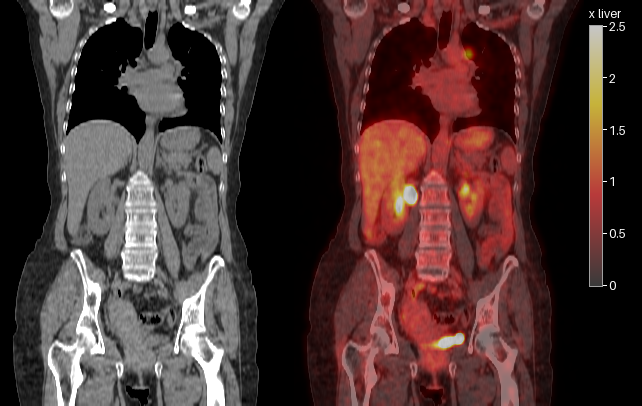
[18F]FDG PET/CT, coronal reformat; left: CT; right: fused PET/CT.
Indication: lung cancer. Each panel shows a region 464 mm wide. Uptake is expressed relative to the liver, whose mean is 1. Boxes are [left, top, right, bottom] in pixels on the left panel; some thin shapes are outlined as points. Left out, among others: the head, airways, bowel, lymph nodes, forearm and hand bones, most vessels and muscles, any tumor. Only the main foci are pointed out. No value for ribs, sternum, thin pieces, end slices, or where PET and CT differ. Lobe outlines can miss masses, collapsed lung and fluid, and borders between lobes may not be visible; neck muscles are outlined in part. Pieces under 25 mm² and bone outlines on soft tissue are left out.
The plane lies in the middle of the trunk.
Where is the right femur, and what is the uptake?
At [48, 331, 95, 405]; about 0.4 x liver.
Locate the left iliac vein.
At [156, 265, 166, 283].
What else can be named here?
Right kidney: [87, 178, 113, 233]; about 1.1 x liver
Left iliopsoas muscle: [177, 272, 205, 302]; about 0.2 x liver
Left psoas muscle: [156, 197, 178, 274]; about 0.3 x liver
Left clavicle: [185, 6, 195, 15]
Pancreas: [164, 153, 190, 168]; about 0.6 x liver
Upper lobe of the left lung: [169, 25, 220, 99]; about 0.3 x liver
Left atrium: [136, 84, 176, 111]; about 0.7 x liver
Pulmonary artery: [123, 66, 173, 83]; about 0.7 x liver
Right gluteus medius: [44, 259, 77, 346]; about 0.3 x liver
Lower lobe of the left lung: [159, 94, 220, 140]; about 0.3 x liver
Left gluteus medius: [215, 269, 236, 349]; about 0.3 x liver
Bladder: [147, 340, 164, 346]
Spleen: [207, 147, 222, 174]; about 0.6 x liver
Left ribs: [183, 22, 193, 30] and [204, 34, 210, 40] and [216, 44, 220, 52] and [220, 56, 225, 61] and [221, 69, 226, 77] and [220, 87, 225, 96] and [220, 106, 224, 115] and [221, 128, 224, 136] and [223, 153, 226, 161] and [220, 184, 223, 190]
Right ischiopubic ramus: [116, 362, 123, 377]
Right adrenal: [122, 153, 130, 168]
Right ribs: [106, 19, 115, 24] and [89, 28, 96, 33] and [80, 41, 85, 46] and [75, 53, 79, 58] and [72, 69, 76, 77] and [70, 84, 74, 93] and [67, 103, 70, 111] and [63, 122, 66, 133] and [61, 144, 63, 152] and [62, 175, 65, 180]
Left adrenal: [156, 153, 165, 168]
Left ischiopubic ramus: [154, 362, 162, 377]
Sacrum: [125, 275, 151, 280]
Right iliacus muscle: [86, 259, 99, 280]
Liver: [64, 122, 132, 236]; mean uptake on this slice 1.1 times the whole liver's mean
Right clavicle: [105, 3, 114, 11]
Heart muscle: [172, 97, 184, 115]
Aorta: [138, 128, 153, 168] and [149, 50, 168, 61]; about 0.8 x liver
Vertebrae (parts of five levels): [130, 172, 148, 183] and [126, 187, 154, 205] and [126, 209, 156, 227] and [125, 228, 155, 246] and [122, 250, 156, 268]; about 0.7 x liver
Left humerus: [233, 0, 250, 21]
Left gluteus minimus: [204, 290, 220, 339]; about 0.3 x liver
Lower lobe of the right lung: [67, 87, 145, 140]; about 0.3 x liver
Right gluteus minimus: outline 78,294 81,294 82,297 79,318 72,333 66,336 65,339 61,339 59,343 59,334 65,330 70,321; about 0.3 x liver
Stomach with its contents: [160, 125, 200, 149]; about 1.0 x liver
Right humerus: [50, 0, 72, 18]; about 0.3 x liver
Left femur: [181, 331, 224, 405]; about 0.3 x liver
Middle lobe of the right lung: [94, 81, 125, 93]
Upper lobe of the right lung: [75, 19, 142, 86]; about 0.3 x liver
Right iliac bone and acetabulum: outline 72,250 80,250 89,280 93,284 98,284 99,287 100,299 96,312 96,321 102,337 104,352 92,352 94,346 92,337 86,336 85,333 78,333 76,330 83,311 84,287 78,265 70,255; about 0.6 x liver
Right lobe of the thyroid: [140, 0, 146, 18]
Left kidney: [166, 184, 189, 227]; about 0.9 x liver
Right psoas muscle: [104, 197, 123, 258]; about 0.3 x liver
Left iliac bone and acetabulum: outline 214,256 220,256 224,264 222,268 217,269 216,274 206,287 203,300 203,327 205,330 202,333 196,333 195,330 192,333 188,333 178,344 178,352 174,352 176,337 182,321 183,303 193,297 194,294 197,294 204,281 207,280 209,265; about 0.5 x liver
On PET there is increased uptake at [170, 187, 173, 193], in or next to the left kidney (up to 2.3 x liver). Increased uptake in or close to the right kidney lies at [101, 187, 122, 211]; peak above the display maximum of 2.5 x liver.
A focus of increased uptake lies in the chest, left of the midline, next to the upper lobe of the left lung, at [171, 50, 177, 58]; up to 1.8 x liver.